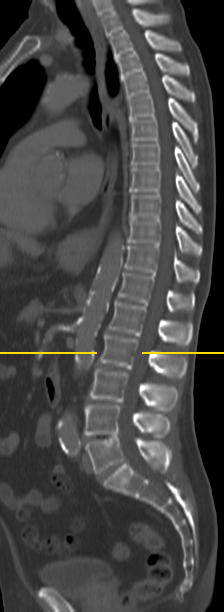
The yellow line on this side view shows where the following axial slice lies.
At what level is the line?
The line crosses the L2 vertebral body.
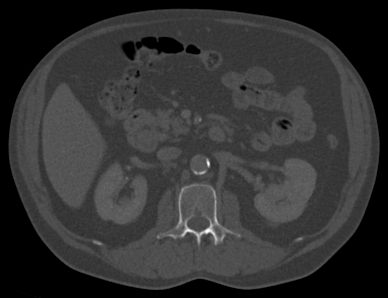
Transverse CT slice, bone window.
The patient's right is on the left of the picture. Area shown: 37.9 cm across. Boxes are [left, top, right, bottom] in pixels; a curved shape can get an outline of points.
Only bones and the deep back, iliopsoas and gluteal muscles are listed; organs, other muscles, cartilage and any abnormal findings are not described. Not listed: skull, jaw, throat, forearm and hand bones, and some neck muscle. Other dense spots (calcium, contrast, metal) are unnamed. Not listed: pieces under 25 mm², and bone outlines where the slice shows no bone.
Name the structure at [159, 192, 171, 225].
Right psoas.
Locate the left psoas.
At [222, 190, 239, 225].
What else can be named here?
Right deep back muscles: [114, 240, 195, 276]
L2 vertebra: outline 194,183 213,187 216,220 239,236 228,233 216,243 211,233 203,233 199,243 196,235 188,231 181,237 157,237 177,225 180,190
Left deep back muscles: [205, 238, 278, 274]